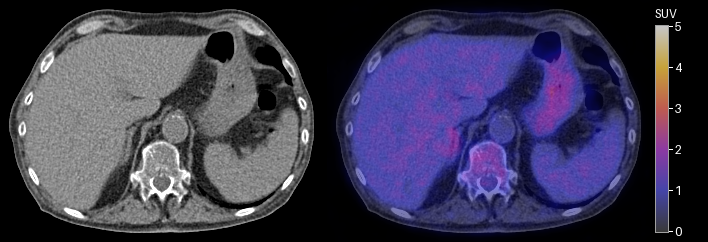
FDG PET/CT, axial view; left: CT; right: fused PET/CT.
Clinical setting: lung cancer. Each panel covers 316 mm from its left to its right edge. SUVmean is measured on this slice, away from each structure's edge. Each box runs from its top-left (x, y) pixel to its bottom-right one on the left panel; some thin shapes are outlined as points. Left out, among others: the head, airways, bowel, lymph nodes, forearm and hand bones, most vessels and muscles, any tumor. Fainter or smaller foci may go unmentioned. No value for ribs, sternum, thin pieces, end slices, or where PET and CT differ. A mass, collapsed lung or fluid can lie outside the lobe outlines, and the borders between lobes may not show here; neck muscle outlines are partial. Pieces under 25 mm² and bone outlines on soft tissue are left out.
The slice passes through the abdomen.
Right adrenal at (120, 126) to (136, 162). The liver is at (26, 34) to (206, 208), mean SUV 1.2. Upper lobe of the left lung at (260, 48) to (285, 71). The spleen is at (204, 109) to (297, 202), mean SUV 1.1. Stomach with its contents (197, 29) to (256, 134): mean SUV 1.4. Aorta, (161, 115) to (188, 142), mean SUV 0.8. IVC at (130, 112) to (145, 122). The left paraspinal muscles are at (167, 200) to (220, 221), mean SUV 0.5. Right paraspinal muscles (109, 200) to (159, 221): mean SUV 0.6. Vertebra (137, 140) to (186, 201): mean SUV 1.5. The right ribs are at (41, 52) to (52, 71) and (24, 92) to (32, 104) and (18, 122) to (25, 134) and (29, 168) to (37, 184) and (64, 208) to (82, 216). The left ribs are at (284, 62) to (294, 76) and (298, 97) to (305, 108) and (303, 129) to (308, 142) and (283, 175) to (293, 188) and (237, 208) to (254, 214).